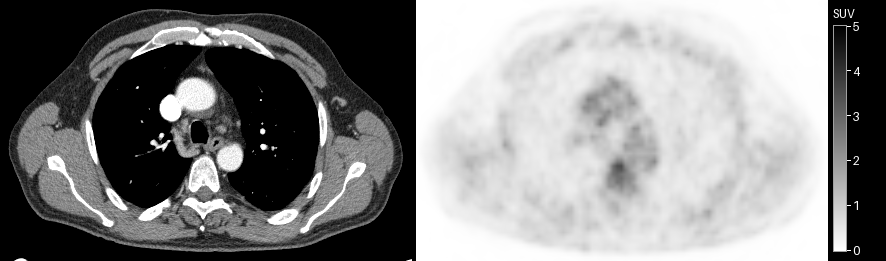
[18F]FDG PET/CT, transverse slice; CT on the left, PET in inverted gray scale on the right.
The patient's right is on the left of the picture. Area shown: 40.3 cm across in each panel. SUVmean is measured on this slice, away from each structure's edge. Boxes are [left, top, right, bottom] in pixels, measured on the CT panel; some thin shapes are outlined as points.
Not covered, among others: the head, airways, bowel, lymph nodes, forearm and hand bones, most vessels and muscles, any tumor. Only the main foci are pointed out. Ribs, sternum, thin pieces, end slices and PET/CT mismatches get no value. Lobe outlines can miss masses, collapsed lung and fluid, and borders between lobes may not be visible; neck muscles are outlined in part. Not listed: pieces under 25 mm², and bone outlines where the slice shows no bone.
Chest.
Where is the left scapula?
Outline 356,162 365,165 362,173 349,179 340,196 318,215 306,230 302,231 309,219 340,193 350,167.
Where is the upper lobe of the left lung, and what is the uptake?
At [206, 48, 318, 192]; mean SUV 0.5.
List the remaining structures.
Vertebra: [188, 157, 219, 190] and [183, 198, 230, 218]; mean SUV 2.5
Upper lobe of the right lung: [93, 45, 199, 207]; mean SUV 0.5
Left paraspinal muscles: [208, 210, 241, 229]; mean SUV 0.7
Right paraspinal muscles: [168, 208, 198, 229]; mean SUV 0.7
Aorta: [177, 77, 215, 110] and [217, 144, 242, 170]; mean SUV 1.6
Left ribs: [250, 41, 272, 56] and [319, 104, 326, 144] and [308, 173, 321, 197] and [268, 210, 296, 223]
Right scapula: outline 51,156 58,156 63,161 75,191 88,205 111,221 111,225 106,225 97,213 74,195 69,181 60,171 49,167 47,160
Right ribs: [133, 35, 160, 56] and [86, 122, 96, 163] and [106, 188, 125, 209] and [140, 201, 167, 220]
Lower lobe of the left lung: [228, 168, 298, 210]; mean SUV 0.5
Sternum: [193, 28, 225, 44]